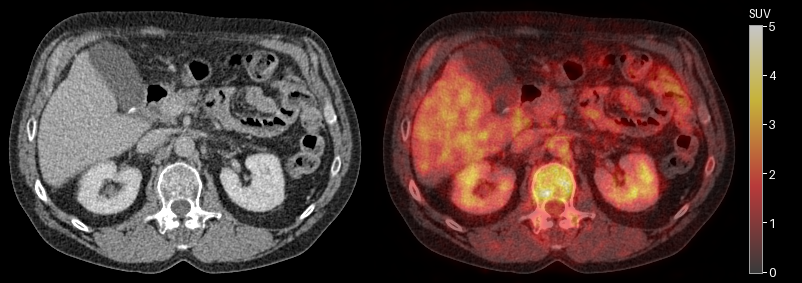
FDG PET/CT, axial view; left: CT; right: fused PET/CT.
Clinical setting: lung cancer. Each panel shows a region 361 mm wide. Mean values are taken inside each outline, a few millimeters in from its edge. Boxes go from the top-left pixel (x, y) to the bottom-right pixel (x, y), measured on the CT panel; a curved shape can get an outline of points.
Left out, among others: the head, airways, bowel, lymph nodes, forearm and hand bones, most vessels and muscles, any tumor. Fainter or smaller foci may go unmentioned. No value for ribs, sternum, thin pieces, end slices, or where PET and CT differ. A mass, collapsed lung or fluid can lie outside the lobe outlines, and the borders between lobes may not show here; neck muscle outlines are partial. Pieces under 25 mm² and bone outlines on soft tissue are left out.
The slice passes through the abdomen.
Outlined structures:
Gallbladder: (88, 43) to (143, 104); mean SUV 0.8
Left kidney: (221, 154) to (284, 211); mean SUV 2.3
Right kidney: (77, 160) to (141, 213); mean SUV 2.3
Liver: (37, 51) to (149, 185); mean SUV 2.2
Pancreas: (159, 88) to (198, 121); mean SUV 1.2
Stomach with its contents: (182, 58) to (210, 85); mean SUV 0.7
Aorta: (174, 135) to (193, 156); mean SUV 2.1
IVC: (138, 129) to (166, 153); mean SUV 1.9
Portal or splenic vein: (165, 105) to (193, 116)
Left paraspinal muscles: (193, 219) to (266, 259); mean SUV 0.9
Right paraspinal muscles: (99, 226) to (175, 259); mean SUV 0.9
Left psoas muscle: (204, 175) to (220, 207); mean SUV 1.0
Right psoas muscle: (147, 185) to (155, 210)
Vertebrae (parts of two levels): outline (181, 162) (192, 166) (200, 177) (198, 207) (205, 212) (218, 212) (220, 216) (210, 216) (204, 220) (203, 227) (199, 227) (187, 214) (191, 203) (179, 197) (170, 202) (170, 211) (175, 216) (169, 219) (161, 233) (161, 226) (155, 219) (144, 219) (160, 212) (164, 205) (158, 190) (161, 172) (167, 166) and (187, 220) to (193, 227) and (168, 222) to (178, 228); mean SUV 3.4
Right ribs: (27, 117) to (35, 139) and (36, 180) to (46, 199) and (71, 219) to (87, 230)
Left ribs: (331, 155) to (340, 173) and (301, 205) to (314, 218)